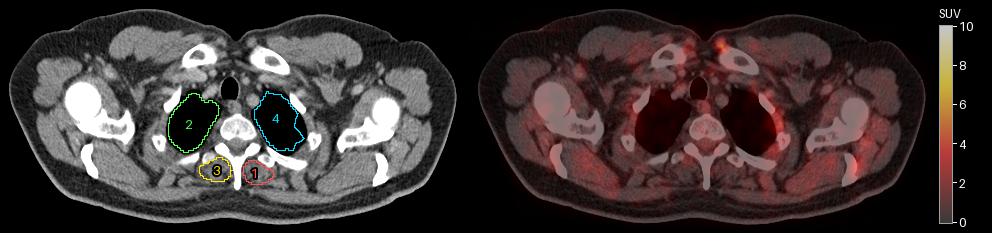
[18F]FDG PET/CT, axial slice; left: CT; right: fused PET/CT.
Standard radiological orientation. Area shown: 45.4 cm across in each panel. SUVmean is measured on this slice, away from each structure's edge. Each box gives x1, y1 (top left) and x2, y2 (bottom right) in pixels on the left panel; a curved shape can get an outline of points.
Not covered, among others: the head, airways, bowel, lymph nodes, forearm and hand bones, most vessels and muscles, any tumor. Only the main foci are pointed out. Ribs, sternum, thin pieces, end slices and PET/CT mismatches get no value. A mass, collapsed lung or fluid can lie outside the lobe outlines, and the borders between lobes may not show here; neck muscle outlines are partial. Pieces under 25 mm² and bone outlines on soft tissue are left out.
Level of the thoracic inlet.
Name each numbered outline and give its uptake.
1: left deep back muscles, SUVmean about 0.8
2: right upper lobe, SUVmean about 0.7
3: right deep back muscles, SUVmean about 0.8
4: left upper lobe, SUVmean about 0.6
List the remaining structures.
Left lower lobe: x1=279 y1=149 x2=292 y2=153
Left clavicle: x1=250 y1=48 x2=290 y2=74; SUVmean about 0.8
Right clavicle: x1=180 y1=44 x2=217 y2=67; SUVmean about 0.8
Left humerus: x1=369 y1=97 x2=400 y2=127; SUVmean about 0.8
Right humerus: x1=65 y1=81 x2=102 y2=121; SUVmean about 0.8
Left scapula: x1=338 y1=115 x2=394 y2=150 and x1=373 y1=152 x2=387 y2=185; SUVmean about 0.9
Right scapula: x1=76 y1=108 x2=133 y2=143 and x1=81 y1=143 x2=97 y2=177; SUVmean about 0.8
Vertebrae (parts of two levels): x1=220 y1=115 x2=256 y2=140 and x1=218 y1=144 x2=226 y2=150 and x1=246 y1=144 x2=259 y2=150 and outline 215,147 228,151 232,156 242,156 246,151 257,150 240,165 237,189 234,187 235,176 232,164 228,158 218,153 and x1=201 y1=153 x2=213 y2=163 and x1=258 y1=154 x2=273 y2=166; SUVmean about 1.3
Right ribs: x1=165 y1=93 x2=179 y2=112 and x1=152 y1=136 x2=165 y2=150 and x1=183 y1=154 x2=198 y2=162
Left ribs: x1=289 y1=96 x2=304 y2=113 and x1=308 y1=134 x2=319 y2=148 and outline 267,148 305,164 299,169 284,165 275,161
A focus of increased uptake lies in the lower neck or upper chest, near the midline, next to the left clavicle, at x1=248 y1=42 x2=256 y2=51; peak SUV 5.8 in this picture. There is a focus of increased uptake in the lower neck or upper chest, left of the midline (peak SUV 4.3 in this picture), at x1=307 y1=121 x2=312 y2=129.